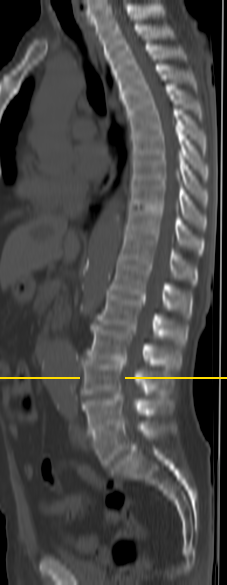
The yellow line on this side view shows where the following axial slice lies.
The line crosses the L3 vertebral body.
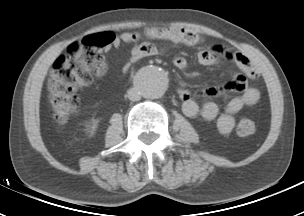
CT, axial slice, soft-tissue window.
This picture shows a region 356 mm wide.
Cross-sectional areas at the third lumbar vertebra:
Subcutaneous fat: 158 cm²
Visceral fat: 168 cm²
Skeletal muscle: 120 cm², mean density 14 HU